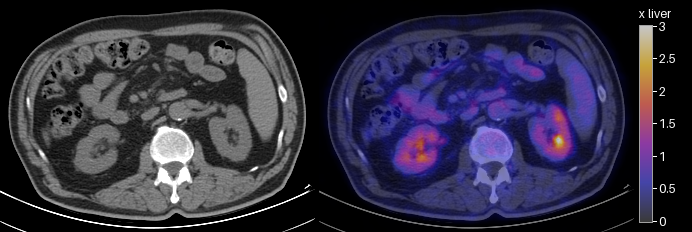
18F-FDG PET/CT, transverse slice; left: CT; right: fused PET/CT.
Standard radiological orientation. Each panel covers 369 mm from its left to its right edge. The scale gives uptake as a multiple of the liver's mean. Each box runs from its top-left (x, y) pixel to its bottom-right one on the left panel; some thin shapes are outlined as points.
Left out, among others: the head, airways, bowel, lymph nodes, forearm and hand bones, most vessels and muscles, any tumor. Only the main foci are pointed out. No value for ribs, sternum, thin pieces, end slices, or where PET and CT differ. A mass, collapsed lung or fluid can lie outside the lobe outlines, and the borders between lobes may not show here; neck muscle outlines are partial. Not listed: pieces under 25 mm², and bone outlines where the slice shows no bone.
Abdomen.
The left kidney is at (209, 105) to (250, 160), about 1.2 x liver. Right kidney (74, 124) to (118, 172): about 1.2 x liver. Liver: (44, 133) to (48, 141). Spleen (237, 49) to (277, 137): about 0.6 x liver. Aorta (169, 101) to (186, 119): about 0.8 x liver. IVC at (141, 106) to (158, 119). Left paraspinal muscles (181, 175) to (247, 207): about 0.3 x liver. Right paraspinal muscles, (102, 182) to (167, 210), about 0.3 x liver. The left psoas muscle is at (195, 145) to (203, 165). The right psoas muscle is at (141, 148) to (150, 172). The vertebrae (parts of two levels) are at (150, 128) to (193, 163) and (181, 165) to (191, 182) and (154, 168) to (165, 184) and outline (166, 174) (172, 182) (175, 181) (180, 174) (185, 178) (175, 186) (175, 193) (177, 196) (175, 202) (171, 201) (173, 187) (169, 183) (163, 182) (163, 178), about 0.8 x liver. Right rib at (39, 151) to (46, 160). The left ribs are at (279, 87) to (286, 101) and (278, 131) to (282, 146).
Increased uptake in or close to the left kidney lies at (235, 135) to (244, 147); peak above the display maximum of 3 x liver.